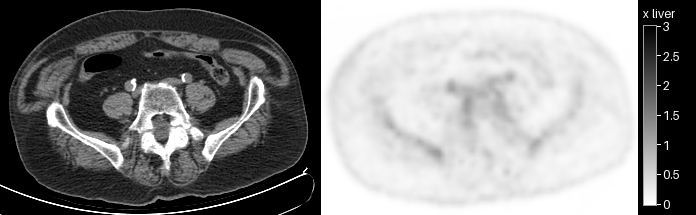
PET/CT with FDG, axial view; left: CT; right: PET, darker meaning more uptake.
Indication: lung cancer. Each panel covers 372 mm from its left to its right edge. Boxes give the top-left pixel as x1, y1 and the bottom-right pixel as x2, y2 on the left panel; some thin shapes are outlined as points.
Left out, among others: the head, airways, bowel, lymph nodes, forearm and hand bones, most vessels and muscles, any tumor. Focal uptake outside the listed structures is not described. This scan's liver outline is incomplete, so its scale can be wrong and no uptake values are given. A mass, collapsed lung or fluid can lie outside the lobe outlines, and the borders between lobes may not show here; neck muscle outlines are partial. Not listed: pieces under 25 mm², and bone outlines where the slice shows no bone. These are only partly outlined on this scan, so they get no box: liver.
Lower abdomen, at the iliac crests.
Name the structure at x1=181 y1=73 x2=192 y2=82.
Left iliac artery.
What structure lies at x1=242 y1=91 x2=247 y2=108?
Left iliacus.
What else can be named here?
Right psoas: x1=105 y1=93 x2=131 y2=119
Left ilium: outline 254,77 263,86 262,103 219,145 208,160 203,154 207,138 227,129 241,118 248,105 250,82
Right iliopsoas: x1=96 y1=134 x2=103 y2=137
Right deep back muscles: x1=125 y1=146 x2=160 y2=183
Sacrum: x1=190 y1=128 x2=202 y2=138
Left psoas: x1=185 y1=83 x2=213 y2=111
Right gluteus medius: x1=48 y1=130 x2=106 y2=169
Left deep back muscles: x1=172 y1=149 x2=204 y2=182
Vertebra: x1=130 y1=84 x2=189 y2=132 and outline 173,133 183,145 169,154 169,166 166,168 159,154 146,151 145,148 149,135 156,143 164,146
Left gluteus medius: outline 265,103 269,108 269,116 263,132 241,150 219,156 221,146
Left iliac vein: x1=165 y1=77 x2=180 y2=84
Right ilium: outline 54,102 61,105 69,123 77,131 117,147 122,158 120,166 116,168 93,147 51,125 47,110
Right iliac vein: x1=132 y1=89 x2=138 y2=96
Right iliac artery: x1=125 y1=80 x2=135 y2=90